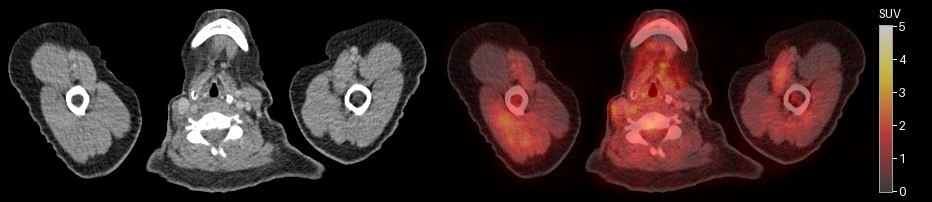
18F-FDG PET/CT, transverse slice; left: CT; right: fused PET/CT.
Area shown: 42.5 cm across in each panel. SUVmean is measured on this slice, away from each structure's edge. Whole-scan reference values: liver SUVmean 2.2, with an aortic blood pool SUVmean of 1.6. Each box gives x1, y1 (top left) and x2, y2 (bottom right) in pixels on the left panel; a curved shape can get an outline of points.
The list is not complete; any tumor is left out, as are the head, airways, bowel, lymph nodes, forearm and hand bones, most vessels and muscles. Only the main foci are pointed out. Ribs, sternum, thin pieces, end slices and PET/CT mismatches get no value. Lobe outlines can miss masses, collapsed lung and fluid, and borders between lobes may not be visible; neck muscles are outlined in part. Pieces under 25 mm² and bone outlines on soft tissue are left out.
Level of the middle cervical spine.
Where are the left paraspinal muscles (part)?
At x1=227 y1=146 x2=241 y2=161.
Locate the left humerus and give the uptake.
At x1=345 y1=84 x2=370 y2=115; mean SUV 1.2.
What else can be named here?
Right paraspinal muscles (part): x1=189 y1=152 x2=200 y2=159
Right humerus: x1=66 y1=86 x2=88 y2=115; mean SUV 1.6
Cervical vertebrae (parts of two levels): outline 210,112 225,117 237,114 240,122 232,118 229,125 224,127 201,128 198,133 208,144 190,141 187,135 195,129 187,128 192,124 189,119 197,122 and x1=229 y1=126 x2=241 y2=134 and x1=229 y1=134 x2=240 y2=138 and x1=212 y1=148 x2=224 y2=156; mean SUV 2.2